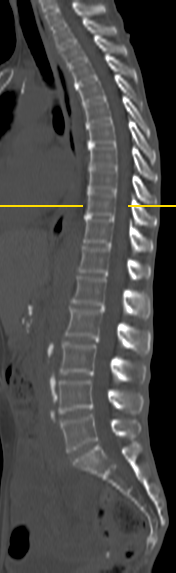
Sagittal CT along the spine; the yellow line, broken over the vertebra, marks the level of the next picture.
The line runs through the body of T10.
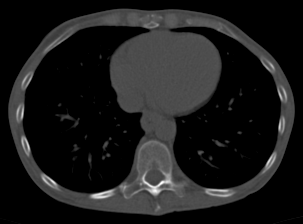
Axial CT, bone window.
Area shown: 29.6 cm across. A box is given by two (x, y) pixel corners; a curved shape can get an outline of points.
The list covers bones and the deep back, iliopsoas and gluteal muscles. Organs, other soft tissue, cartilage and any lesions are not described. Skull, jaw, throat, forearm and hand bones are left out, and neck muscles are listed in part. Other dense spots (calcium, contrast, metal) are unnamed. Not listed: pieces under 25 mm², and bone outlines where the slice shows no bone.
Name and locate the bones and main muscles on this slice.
| Structure | Location |
|---|---|
| T10 | (123, 140)-(184, 198) |
| left rib 5 | (217, 23)-(236, 38) |
| left rib 6 | (260, 59)-(275, 73) |
| left rib 7 | (277, 86)-(287, 102) |
| left rib 8 | (279, 116)-(284, 135) |
| left rib 9 | (262, 153)-(275, 173) |
| left rib 10 | (203, 188)-(233, 196) |
| right rib 5 | (43, 31)-(70, 53) |
| right rib 6 | (22, 73)-(31, 90) |
| right rib 7 | (17, 103)-(24, 122) |
| right rib 8 | (22, 136)-(30, 156) |
| right rib 9 | (42, 174)-(61, 190) |
| right rib 10 | (91, 188)-(116, 198) and (119, 184)-(127, 191) |
| sternum | (142, 17)-(158, 27) |
| left paraspinal muscles | (162, 193)-(205, 209) |
| right paraspinal muscles | (111, 194)-(151, 212) |